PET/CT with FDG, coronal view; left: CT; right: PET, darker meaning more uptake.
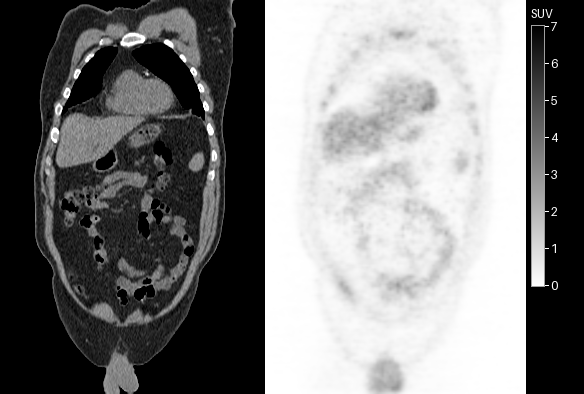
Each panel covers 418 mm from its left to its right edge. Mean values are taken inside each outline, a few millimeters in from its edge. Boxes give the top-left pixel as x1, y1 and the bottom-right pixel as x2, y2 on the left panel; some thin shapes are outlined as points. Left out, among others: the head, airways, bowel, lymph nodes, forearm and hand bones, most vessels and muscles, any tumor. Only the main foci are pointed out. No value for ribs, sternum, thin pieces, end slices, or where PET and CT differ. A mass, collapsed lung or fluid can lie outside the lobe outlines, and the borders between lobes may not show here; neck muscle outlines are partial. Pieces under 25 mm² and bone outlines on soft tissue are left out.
The plane lies in the front part of the trunk.
Liver, x1=56 y1=114 x2=143 y2=166, SUVmean 1.9. Right middle lobe, x1=62 y1=81 x2=100 y2=112, SUVmean 0.2. The left upper lobe is at outline 147,45 164,45 172,53 176,54 181,63 188,69 198,92 198,98 203,109 203,117 193,113 190,108 184,108 175,95 172,86 137,61 133,55 134,51, SUVmean 0.4. Right upper lobe x1=76 y1=49 x2=116 y2=83: SUVmean 0.5. Spleen x1=189 y1=154 x2=203 y2=170: SUVmean 1.5. Stomach, x1=127 y1=124 x2=159 y2=147 and x1=93 y1=150 x2=117 y2=172, SUVmean 0.9. Myocardium x1=138 y1=77 x2=173 y2=113: SUVmean 1.8. The left ventricle is at x1=145 y1=84 x2=168 y2=108, SUVmean 2.0. Right ventricle x1=108 y1=69 x2=147 y2=115: SUVmean 1.4. The sternum is at x1=121 y1=34 x2=144 y2=46. Right ribs: x1=85 y1=54 x2=94 y2=63 and x1=75 y1=69 x2=80 y2=78 and x1=64 y1=88 x2=69 y2=98 and x1=56 y1=105 x2=61 y2=115 and x1=51 y1=129 x2=57 y2=134. The left ribs are at x1=163 y1=41 x2=171 y2=48 and x1=179 y1=54 x2=185 y2=61 and x1=189 y1=68 x2=195 y2=76 and x1=197 y1=84 x2=203 y2=93 and x1=203 y1=101 x2=207 y2=110 and x1=207 y1=124 x2=212 y2=134 and x1=212 y1=150 x2=215 y2=160 and x1=209 y1=171 x2=213 y2=177.